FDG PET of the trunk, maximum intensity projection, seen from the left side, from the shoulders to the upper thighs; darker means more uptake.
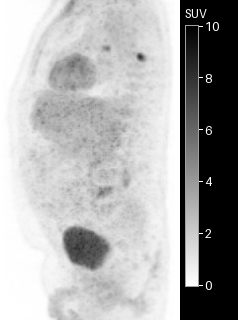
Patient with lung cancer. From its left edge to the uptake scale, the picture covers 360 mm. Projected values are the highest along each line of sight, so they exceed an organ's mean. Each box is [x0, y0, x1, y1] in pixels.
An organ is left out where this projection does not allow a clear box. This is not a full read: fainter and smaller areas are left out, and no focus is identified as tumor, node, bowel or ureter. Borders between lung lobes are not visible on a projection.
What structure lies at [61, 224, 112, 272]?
Bladder, SUV up to 8.1 here.
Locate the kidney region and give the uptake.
At [83, 113, 126, 171]; SUV up to 4.6 here.
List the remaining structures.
Liver: [27, 88, 126, 165]; around SUV 2.8 as projected
Heart: [42, 43, 113, 96]; SUV up to 5.8 here
A focus of increased uptake lies at the level of the chest, at [136, 52, 146, 62]; SUV up to 8.1 here. A focus of increased uptake lies at the level of the pelvis, at [97, 187, 105, 197]; SUV up to 5.6 here. A focus of increased uptake lies at the level of the chest, at [101, 44, 111, 51]; SUV up to 5.4 here. A focus of increased uptake lies at the level of the lower neck or upper chest, at [64, 0, 78, 14]; SUV up to 4.6 here.